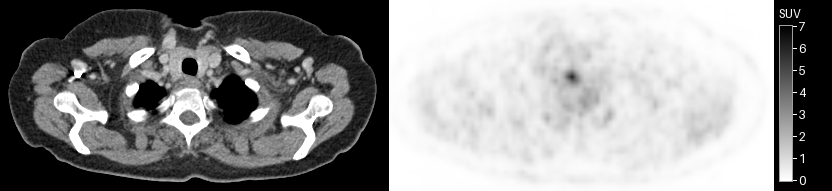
PET/CT with FDG, axial view; left: CT; right: PET, darker meaning more uptake.
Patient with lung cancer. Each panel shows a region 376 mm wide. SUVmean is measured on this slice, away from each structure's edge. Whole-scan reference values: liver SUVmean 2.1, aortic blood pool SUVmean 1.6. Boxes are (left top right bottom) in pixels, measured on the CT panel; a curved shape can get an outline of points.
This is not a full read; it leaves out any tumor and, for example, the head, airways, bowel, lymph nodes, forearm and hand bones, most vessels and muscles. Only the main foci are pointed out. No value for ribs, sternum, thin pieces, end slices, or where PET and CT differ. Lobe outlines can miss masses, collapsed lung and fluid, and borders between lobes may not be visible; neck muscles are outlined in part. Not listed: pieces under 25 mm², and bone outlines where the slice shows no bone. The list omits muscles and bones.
Lower neck and top of the chest.
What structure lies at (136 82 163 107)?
Right upper lobe.
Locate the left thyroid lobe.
At (188 48 207 76).
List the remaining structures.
Right thyroid lobe: (169 47 187 77); SUVmean 1.1, below the liver
Left upper lobe: (213 76 255 122); SUVmean 0.5, well below the liver
There is a focus of increased uptake in the lower neck or upper chest, near the midline, next to the right thyroid lobe (peak SUV 5.9 in this picture), at (176 70 189 83).